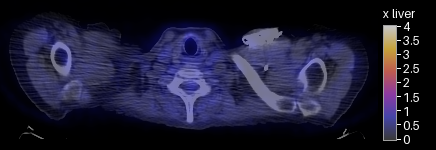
18F-FDG PET/CT, axial view; fused image.
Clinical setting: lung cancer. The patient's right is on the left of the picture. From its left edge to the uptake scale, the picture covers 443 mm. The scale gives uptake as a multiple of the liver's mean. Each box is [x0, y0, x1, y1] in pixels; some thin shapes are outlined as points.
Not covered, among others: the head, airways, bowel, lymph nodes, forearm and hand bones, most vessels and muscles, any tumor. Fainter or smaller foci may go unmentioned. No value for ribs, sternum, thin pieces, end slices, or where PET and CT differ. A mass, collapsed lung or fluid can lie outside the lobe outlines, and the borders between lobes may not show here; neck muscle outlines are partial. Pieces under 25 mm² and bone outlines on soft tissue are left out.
The slice passes through the lower neck.
[{"structure": "left deep back muscles (part)", "location": "[195, 98, 215, 117]", "uptake": "mean uptake 0.6 times the liver's"}, {"structure": "right deep back muscles (part)", "location": "[159, 94, 182, 115]", "uptake": "mean uptake 0.6 times the liver's"}, {"structure": "left clavicle", "location": "outline 235,55 250,66 265,88 278,96 290,98 295,102 295,107 284,111 268,104 240,68"}, {"structure": "left humerus", "location": "[299, 57, 326, 96]", "uptake": "mean uptake 0.3 times the liver's"}, {"structure": "right humerus", "location": "[51, 41, 70, 75]", "uptake": "mean uptake 0.4 times the liver's"}, {"structure": "left scapula", "location": "[297, 92, 319, 113]"}, {"structure": "right scapula", "location": "[64, 82, 76, 92]"}, {"structure": "cervical vertebra", "location": "outline 182,70 196,70 206,82 216,81 206,94 193,101 191,121 187,120 183,99 159,82 172,81 175,74"}]